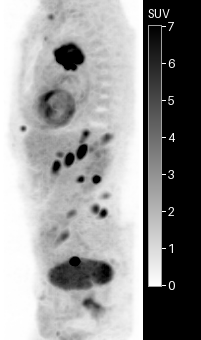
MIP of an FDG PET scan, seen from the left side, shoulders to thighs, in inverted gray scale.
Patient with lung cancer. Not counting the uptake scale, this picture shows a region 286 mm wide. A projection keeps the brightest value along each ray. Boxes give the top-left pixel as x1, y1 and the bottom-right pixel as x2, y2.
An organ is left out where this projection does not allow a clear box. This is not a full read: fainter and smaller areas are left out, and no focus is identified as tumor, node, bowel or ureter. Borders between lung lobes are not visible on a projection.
From top to bottom:
- Heart: x1=21 y1=74 x2=90 y2=132; peak above SUV 7, the top of the scale
- Urinary bladder: x1=46 y1=255 x2=108 y2=294; peak above SUV 7, the top of the scale
- Kidney region: x1=70 y1=137 x2=109 y2=196; peak above SUV 7, the top of the scale
Increased uptake at the level of the chest covers x1=52 y1=41 x2=85 y2=72 (peak above SUV 7, the top of the scale). A focus of increased uptake lies at the level of the abdomen, at x1=51 y1=160 x2=61 y2=174; peak above SUV 7, the top of the scale. Focal uptake at the level of the pelvis, at x1=98 y1=209 x2=107 y2=217: peak above SUV 7, the top of the scale. Focal uptake at the level of the abdomen, at x1=76 y1=174 x2=85 y2=183: peak above SUV 7, the top of the scale. Focal uptake at the level of the abdomen, at x1=80 y1=130 x2=89 y2=143: peak above SUV 7, the top of the scale. A focus of increased uptake lies at the level of the chest, at x1=20 y1=125 x2=26 y2=132; peak SUV 5.6 in this picture.
Further areas of uptake project over the abdomen or pelvis at x1=82 y1=297 x2=100 y2=310, x1=103 y1=261 x2=113 y2=283, x1=92 y1=204 x2=99 y2=213 and x1=59 y1=233 x2=68 y2=240; brightest of these: peak above SUV 7, the top of the scale.